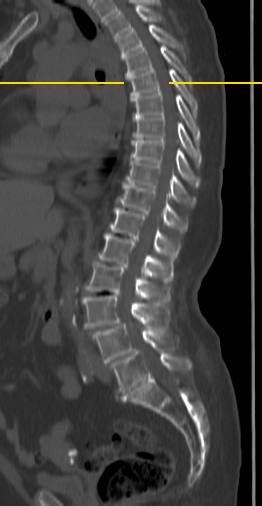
The yellow line on this side view shows where the following axial slice lies.
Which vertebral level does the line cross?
The slice is at T6.
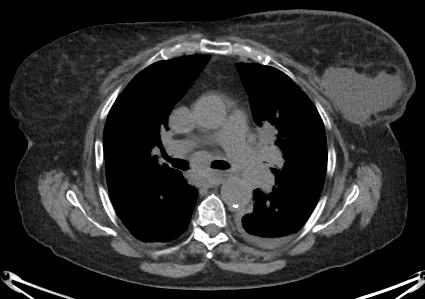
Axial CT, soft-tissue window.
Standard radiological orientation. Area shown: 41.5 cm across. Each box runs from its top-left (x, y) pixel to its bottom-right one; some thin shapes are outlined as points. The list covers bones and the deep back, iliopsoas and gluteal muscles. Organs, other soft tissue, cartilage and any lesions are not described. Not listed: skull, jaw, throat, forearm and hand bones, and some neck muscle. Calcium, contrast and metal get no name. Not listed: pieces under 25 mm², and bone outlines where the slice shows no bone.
T6 vertebra at (198, 195) to (224, 227) and (194, 230) to (227, 248). Left 3rd rib: (273, 62) to (294, 79). The left 4th rib is at (318, 105) to (330, 128). Left 5th rib: (327, 151) to (334, 176). Left 6th rib: (296, 201) to (323, 239). The right 3rd rib is at (144, 56) to (157, 67). Right 4th rib at (100, 91) to (116, 119). Right 5th rib: (96, 143) to (102, 170). Right 6th rib: (100, 189) to (116, 226). Sternum at (200, 40) to (231, 53). The left scapula is at (313, 187) to (358, 231). Right scapula at (67, 191) to (115, 234). The left deep back muscles are at (216, 244) to (246, 262). Right deep back muscles: (178, 242) to (204, 260).